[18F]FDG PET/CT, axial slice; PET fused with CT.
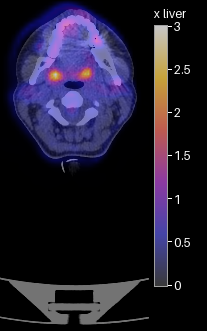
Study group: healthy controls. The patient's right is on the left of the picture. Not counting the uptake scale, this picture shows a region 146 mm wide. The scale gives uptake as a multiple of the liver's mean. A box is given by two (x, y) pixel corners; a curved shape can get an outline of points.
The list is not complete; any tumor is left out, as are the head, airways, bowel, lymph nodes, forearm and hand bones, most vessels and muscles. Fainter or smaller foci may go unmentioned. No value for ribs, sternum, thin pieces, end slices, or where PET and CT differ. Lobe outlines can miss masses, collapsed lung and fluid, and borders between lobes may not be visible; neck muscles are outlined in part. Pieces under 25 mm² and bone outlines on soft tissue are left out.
Level of the upper cervical spine.
Structures:
Cervical vertebra: (61, 91)-(81, 106) and (47, 99)-(68, 126) and (76, 110)-(97, 126); about 0.7 x liver
Focal uptake at the level of the upper neck, right of the midline, in front of the spine, at (48, 69)-(62, 81): peak above the display maximum of 3 x liver. There is a focus of increased uptake at the level of the upper neck, left of the midline, in front of the spine (up to 2.5 x liver), at (77, 67)-(91, 79).